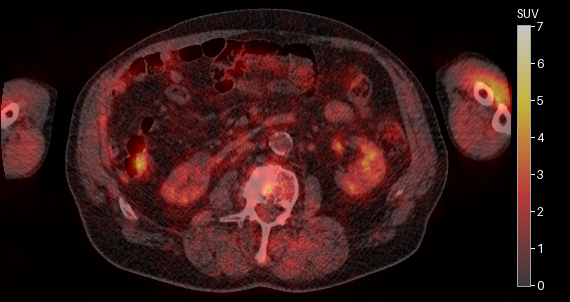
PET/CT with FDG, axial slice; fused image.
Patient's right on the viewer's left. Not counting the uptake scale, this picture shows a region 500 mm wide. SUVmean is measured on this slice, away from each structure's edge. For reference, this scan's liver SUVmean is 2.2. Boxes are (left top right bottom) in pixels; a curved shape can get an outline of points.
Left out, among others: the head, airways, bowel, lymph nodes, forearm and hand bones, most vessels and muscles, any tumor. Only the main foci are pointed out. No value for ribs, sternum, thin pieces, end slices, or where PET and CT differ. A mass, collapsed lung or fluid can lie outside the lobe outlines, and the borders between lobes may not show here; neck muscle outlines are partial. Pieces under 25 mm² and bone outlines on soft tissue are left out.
Abdomen.
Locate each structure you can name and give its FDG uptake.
Left kidney (334 137 385 194): SUVmean 2.6, above the liver. The right kidney is at (161 159 210 204), SUVmean 2.1, similar to the liver. Aorta (269 132 293 153): SUVmean 1.3, below the liver. Inferior vena cava: (237 142 254 151). The left deep back muscles are at (271 226 344 276), SUVmean 1.3. Right deep back muscles (186 225 257 273): SUVmean 1.0. The left psoas is at (303 177 319 215), SUVmean 1.1. Right psoas (209 172 231 208): SUVmean 0.9. Vertebra outline 268,165 293,172 297,196 290,208 273,202 257,202 253,206 257,218 264,223 273,223 288,212 283,224 272,225 268,231 265,255 260,262 257,259 263,238 260,223 249,218 250,215 244,216 240,225 236,221 220,219 243,211 246,205 245,197 240,193 241,184 255,169: SUVmean 2.1. Right rib at (120 197 136 218).
A focus of increased uptake lies in or next to an elbow, forearm or hand, at (490 82 504 101); peak SUV 4.8 in this picture.
There is also increased uptake at (136 161 143 168) (peak SUV 4.6 in this picture), outside the named organs.